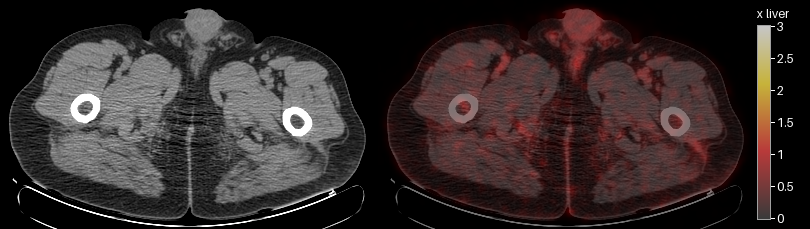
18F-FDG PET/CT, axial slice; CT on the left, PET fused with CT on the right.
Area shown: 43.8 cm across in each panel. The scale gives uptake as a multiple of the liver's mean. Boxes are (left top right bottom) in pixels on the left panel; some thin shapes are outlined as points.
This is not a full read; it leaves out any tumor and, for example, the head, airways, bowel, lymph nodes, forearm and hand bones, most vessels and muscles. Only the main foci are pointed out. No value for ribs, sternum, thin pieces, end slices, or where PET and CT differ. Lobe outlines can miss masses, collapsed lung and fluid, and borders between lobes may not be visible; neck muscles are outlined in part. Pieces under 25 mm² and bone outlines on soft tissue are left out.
Level of the upper thighs, below the pelvic bones.
Anatomy and uptake:
- Left gluteus maximus: (220 146 319 200); about 0.2 x liver
- Right gluteus maximus: (55 133 160 193); about 0.2 x liver
- Left femur: (282 107 311 136); about 0.3 x liver
- Right femur: (70 93 99 122); about 0.3 x liver